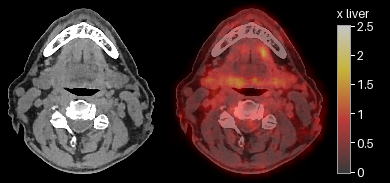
PET/CT with FDG, axial slice; CT on the left, PET fused with CT on the right.
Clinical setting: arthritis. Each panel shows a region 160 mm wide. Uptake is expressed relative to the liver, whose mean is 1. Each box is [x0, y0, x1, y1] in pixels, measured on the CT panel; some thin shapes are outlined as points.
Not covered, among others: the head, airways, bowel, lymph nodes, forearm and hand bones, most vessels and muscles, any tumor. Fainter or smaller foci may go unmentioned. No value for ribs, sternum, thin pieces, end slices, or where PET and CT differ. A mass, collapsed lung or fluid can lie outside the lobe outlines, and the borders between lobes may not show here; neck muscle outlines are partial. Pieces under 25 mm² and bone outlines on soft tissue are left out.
Level of the middle cervical spine.
Anatomy and uptake:
Cervical vertebrae (parts of two levels): [70, 100, 89, 117] and [66, 105, 73, 117] and [86, 106, 108, 125] and [51, 112, 65, 122] and [52, 121, 66, 127] and [95, 124, 106, 128] and [70, 140, 74, 147]